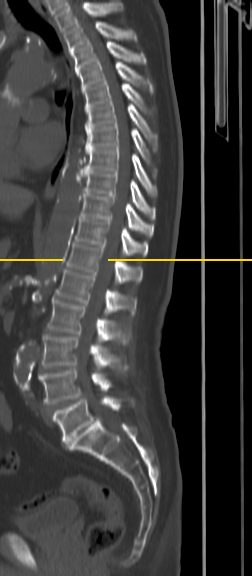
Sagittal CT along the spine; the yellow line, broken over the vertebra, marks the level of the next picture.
Level: T12.
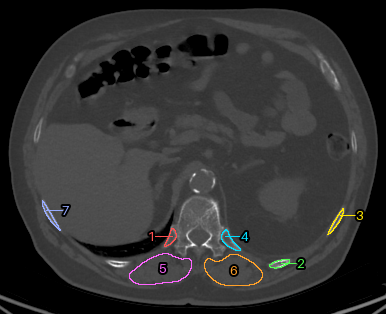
Axial CT, bone window.
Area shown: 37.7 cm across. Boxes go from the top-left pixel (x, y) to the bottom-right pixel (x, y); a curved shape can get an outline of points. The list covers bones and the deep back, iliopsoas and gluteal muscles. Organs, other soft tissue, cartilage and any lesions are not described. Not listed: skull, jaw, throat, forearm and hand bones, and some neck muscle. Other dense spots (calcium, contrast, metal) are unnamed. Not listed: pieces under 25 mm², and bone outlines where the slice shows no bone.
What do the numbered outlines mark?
1: right 12th rib
2: left 11th rib
3: left 10th rib
4: left 12th rib
5: right deep back muscles
6: left deep back muscles
7: right 10th rib
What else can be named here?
T12 vertebra: (175, 196) to (224, 256)
Left 8th rib: (334, 81) to (339, 89)
Left 9th rib: (351, 132) to (356, 152)
Right 9th rib: (34, 119) to (41, 142)
Right 11th rib: (106, 260) to (128, 267)